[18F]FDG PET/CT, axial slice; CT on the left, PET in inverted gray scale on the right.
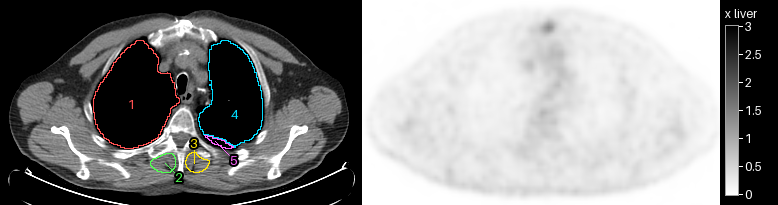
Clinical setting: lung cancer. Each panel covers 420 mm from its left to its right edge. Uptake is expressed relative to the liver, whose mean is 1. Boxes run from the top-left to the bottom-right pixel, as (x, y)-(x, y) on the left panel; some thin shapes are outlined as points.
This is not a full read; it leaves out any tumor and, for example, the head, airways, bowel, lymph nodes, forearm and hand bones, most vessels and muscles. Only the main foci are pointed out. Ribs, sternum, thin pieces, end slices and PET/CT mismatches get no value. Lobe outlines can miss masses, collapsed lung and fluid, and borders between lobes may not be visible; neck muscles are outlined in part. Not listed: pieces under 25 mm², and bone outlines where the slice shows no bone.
Thoracic level.
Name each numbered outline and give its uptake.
1: right upper lobe, mean uptake 0.2 times the liver's
2: right deep back muscles, mean uptake 0.3 times the liver's
3: left deep back muscles, mean uptake 0.3 times the liver's
4: left upper lobe, mean uptake 0.2 times the liver's
5: left lower lobe
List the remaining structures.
Left scapula: outline (294, 125) (303, 125) (307, 129) (293, 139) (280, 162) (278, 176) (268, 176) (272, 165) (266, 162) (244, 164) (232, 173) (229, 172) (241, 160) (281, 150)
Right scapula: outline (53, 126) (65, 126) (77, 149) (90, 156) (98, 155) (109, 161) (119, 162) (128, 175) (114, 166) (91, 161) (85, 163) (87, 177) (78, 176) (79, 159) (65, 137) (52, 131)
Sternum: (158, 20)-(204, 44)
Vertebrae (parts of two levels): (168, 108)-(194, 134) and (149, 137)-(175, 157) and (184, 140)-(194, 148) and (175, 149)-(185, 172) and (198, 152)-(208, 157); mean uptake 0.6 times the liver's
Right ribs: (102, 50)-(119, 74) and (85, 104)-(92, 121) and (154, 129)-(167, 143) and (94, 136)-(104, 147) and (114, 145)-(151, 158)
Left ribs: outline (234, 36) (238, 36) (249, 45) (263, 66) (260, 69) (269, 92) (267, 104) (255, 64) (242, 46) (243, 44) and (256, 131)-(265, 143) and (194, 133)-(215, 154) and (233, 150)-(249, 158)